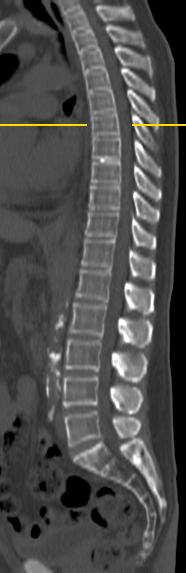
The yellow line on this side view shows where the following axial slice lies.
The line crosses the T7 vertebral body.
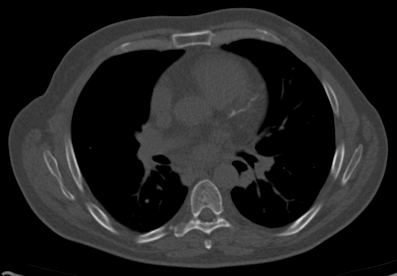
CT, axial slice, bone window.
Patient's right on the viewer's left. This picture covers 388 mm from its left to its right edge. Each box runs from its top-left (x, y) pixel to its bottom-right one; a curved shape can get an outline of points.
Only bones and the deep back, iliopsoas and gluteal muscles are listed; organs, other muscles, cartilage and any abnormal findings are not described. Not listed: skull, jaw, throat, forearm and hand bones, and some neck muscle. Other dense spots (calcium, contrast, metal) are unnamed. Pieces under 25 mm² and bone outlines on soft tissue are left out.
Structures:
Part of T6: (205, 238) to (210, 248)
T7 vertebra: (174, 180) to (238, 236)
Left 4th rib: (274, 37) to (279, 42)
Left 5th rib: (323, 81) to (338, 116)
Left 6th rib: (331, 144) to (344, 179)
Left 7th rib: outline (319, 204) (316, 213) (298, 231) (284, 236) (275, 236) (284, 232) (312, 207)
Right 5th rib: (66, 140) to (82, 191)
Right 6th rib: (88, 204) to (117, 234)
Right 7th rib: (139, 226) to (165, 242)
Sternum: (172, 30) to (213, 47)
Left scapula: (341, 146) to (361, 184)
Right scapula: outline (46, 151) (56, 160) (62, 183) (74, 197) (73, 199) (68, 198) (63, 193) (58, 180) (49, 170) (43, 155)
Left deep back muscles: (214, 231) to (258, 248)
Right deep back muscles: (162, 232) to (202, 251)